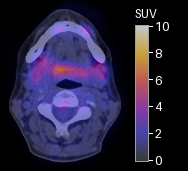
18F-FDG PET/CT, transverse slice; PET fused with CT.
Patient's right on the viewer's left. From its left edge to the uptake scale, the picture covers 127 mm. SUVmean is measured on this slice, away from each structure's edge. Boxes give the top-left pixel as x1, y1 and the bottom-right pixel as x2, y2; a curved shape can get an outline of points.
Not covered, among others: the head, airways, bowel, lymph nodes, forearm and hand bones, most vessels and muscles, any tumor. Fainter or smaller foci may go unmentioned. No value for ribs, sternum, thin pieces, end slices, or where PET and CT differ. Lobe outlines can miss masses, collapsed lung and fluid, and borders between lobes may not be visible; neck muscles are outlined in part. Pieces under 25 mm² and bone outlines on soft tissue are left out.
Level of the middle cervical spine.
Cervical vertebra, x1=53 y1=91 x2=78 y2=107 and outline 40,105 50,106 50,113 60,123 75,117 79,109 88,109 90,114 85,119 71,122 67,126 67,136 62,134 57,136 54,121 40,113, SUVmean 2.4.
An area of increased uptake lies at the level of the middle of the neck, near the midline, in front of the spine, covering x1=33 y1=58 x2=104 y2=78; peak SUV 6.6 in this picture.